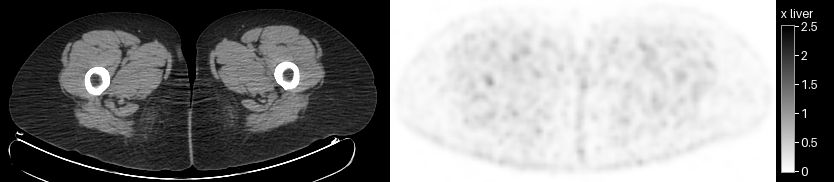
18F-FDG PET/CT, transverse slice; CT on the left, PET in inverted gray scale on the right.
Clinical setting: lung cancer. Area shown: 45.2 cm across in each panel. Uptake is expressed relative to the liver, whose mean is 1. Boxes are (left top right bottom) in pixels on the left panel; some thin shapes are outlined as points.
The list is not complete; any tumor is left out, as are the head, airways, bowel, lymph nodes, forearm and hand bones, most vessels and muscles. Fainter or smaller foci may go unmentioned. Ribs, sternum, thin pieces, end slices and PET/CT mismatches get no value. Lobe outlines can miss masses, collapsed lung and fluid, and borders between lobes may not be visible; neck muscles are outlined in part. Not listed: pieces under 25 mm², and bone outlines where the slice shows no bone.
Level of the upper thighs, below the pelvic bones.
On this slice:
- Left gluteus maximus: (249 96 303 130); about 0.2 x liver
- Right gluteus maximus: (79 104 130 134); about 0.3 x liver
- Left femur: (275 62 299 89); about 0.4 x liver
- Right femur: (85 67 109 94); about 0.5 x liver